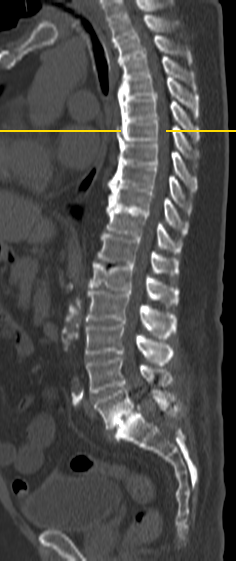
Sagittal CT along the spine; the yellow line, broken over the vertebra, marks the level of the next picture.
The slice is at T7.
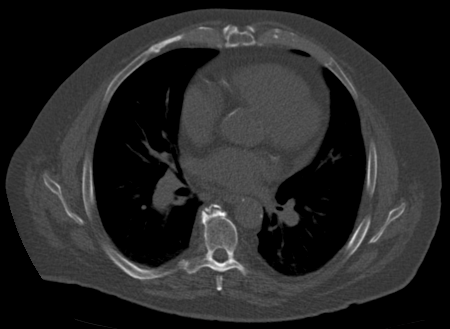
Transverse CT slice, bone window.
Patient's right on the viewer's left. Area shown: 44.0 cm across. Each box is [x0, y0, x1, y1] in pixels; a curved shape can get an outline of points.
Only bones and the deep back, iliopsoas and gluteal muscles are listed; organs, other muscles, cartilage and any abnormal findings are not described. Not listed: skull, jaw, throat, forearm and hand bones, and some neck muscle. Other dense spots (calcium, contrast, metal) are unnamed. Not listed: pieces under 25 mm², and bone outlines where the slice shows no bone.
Labeled structures:
- Part of T6: [217, 275, 222, 290]
- T7: [184, 213, 250, 274]
- Left rib 5: [328, 60, 357, 99]
- Left rib 6: [366, 143, 376, 196]
- Left rib 7: outline 366,218 368,218 367,231 356,250 346,259 348,253 346,248 349,241
- Right rib 5: outline 152,46 156,51 147,54 143,62 120,81 108,102 105,100 103,102 112,80
- Right rib 6: [83, 160, 93, 219]
- Right rib 7: outline 106,248 146,271 154,269 165,272 183,259 188,261 183,268 170,273 140,279 124,271
- Sternum: [224, 27, 255, 46]
- Left scapula: [370, 204, 404, 242]
- Right scapula: outline 44,175 59,185 66,205 82,223 77,222 67,214 58,196 45,184
- Left paraspinal muscles: [224, 272, 265, 293]
- Right paraspinal muscles: [171, 271, 214, 291]